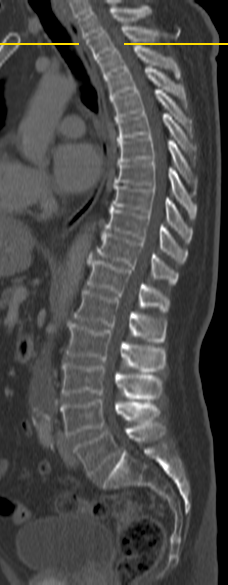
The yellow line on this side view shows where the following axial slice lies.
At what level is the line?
The line runs through the body of T2.
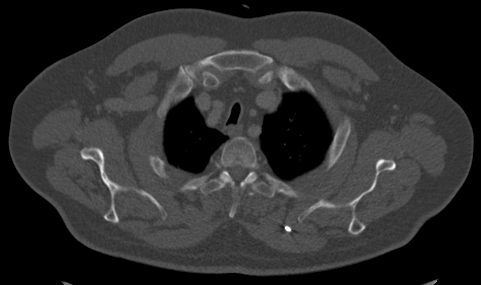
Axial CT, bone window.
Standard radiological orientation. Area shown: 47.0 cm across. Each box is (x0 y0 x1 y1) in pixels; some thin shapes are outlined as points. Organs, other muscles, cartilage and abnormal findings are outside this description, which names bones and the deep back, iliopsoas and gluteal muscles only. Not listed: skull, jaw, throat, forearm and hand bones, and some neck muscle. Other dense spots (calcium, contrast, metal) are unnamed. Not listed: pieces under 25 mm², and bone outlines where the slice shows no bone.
Anatomy:
- T2 vertebra: (221 136 256 166) and (230 195 238 217)
- Part of T3: outline 250,172 255,172 256,179 253,181 254,183 266,183 272,187 272,196 267,196 253,189 253,182 241,185 and (201 172 232 192)
- Left 1st rib: (282 69 316 95)
- Left 2nd rib: (327 121 349 169)
- Left 3rd rib: (264 174 295 196)
- Right 1st rib: outline 179,69 190,76 192,86 181,99 175,102 171,100 163,117 160,117 157,110 179,77
- Right 2nd rib: (150 156 166 177)
- Right 3rd rib: (182 176 208 189)
- Sternum: (206 50 271 72)
- Left clavicle: (259 70 274 83)
- Right clavicle: (201 71 219 86)
- Left scapula: outline 381,158 391,159 395,167 392,170 382,171 373,189 362,196 356,204 354,213 364,225 361,231 358,233 349,231 352,217 349,207 340,207 335,210 338,213 334,214 331,208 318,207 306,214 306,211 320,199 347,203 350,199 342,199 344,197 350,197 352,200 366,190 374,178 375,164
- Right scapula: outline 90,146 102,150 105,169 112,180 146,191 162,212 149,198 145,199 131,189 122,190 113,199 118,221 107,220 104,215 111,205 110,191 101,179 98,165 91,159 82,158 80,153
- Left deep back muscles: (241 193 275 220)
- Right deep back muscles: (196 190 230 220)